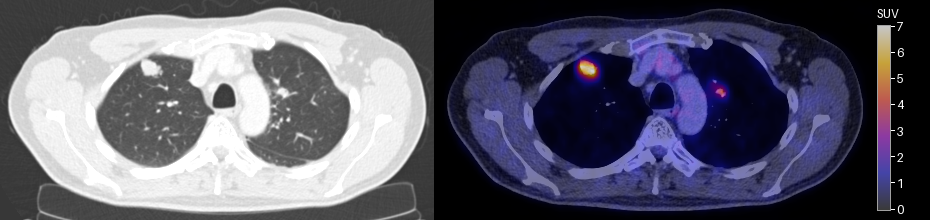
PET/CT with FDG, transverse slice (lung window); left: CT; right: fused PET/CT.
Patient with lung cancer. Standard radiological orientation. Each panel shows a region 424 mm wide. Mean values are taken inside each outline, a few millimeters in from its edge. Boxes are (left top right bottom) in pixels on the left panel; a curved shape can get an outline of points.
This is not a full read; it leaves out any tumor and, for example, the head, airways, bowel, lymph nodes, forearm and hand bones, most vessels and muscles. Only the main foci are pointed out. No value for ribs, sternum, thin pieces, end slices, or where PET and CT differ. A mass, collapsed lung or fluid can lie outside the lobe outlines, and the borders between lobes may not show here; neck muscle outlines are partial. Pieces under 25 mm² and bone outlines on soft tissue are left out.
Chest.
Anatomy and uptake:
Left lower lobe: outline 249,143 282,156 295,157 307,162 292,167 282,162 276,165 251,152
Left upper lobe: (250 42 349 161); SUVmean about 0.4
Right upper lobe: (96 54 212 167); SUVmean about 0.4
Aorta: (241 79 267 133); SUVmean about 1.5
Left deep back muscles: (224 169 260 192); SUVmean about 0.7
Right deep back muscles: (179 166 212 190); SUVmean about 0.9
Left scapula: outline 381,114 389,115 390,120 376,130 368,149 347,171 342,180 341,191 326,195 368,145 375,119
Right scapula: outline 48,110 63,113 66,133 72,145 94,169 115,183 120,193 107,184 86,181 86,165 67,141 61,125 47,116
Sternum: (192 29 254 52)
Vertebrae (parts of two levels): (204 117 238 147) and (187 149 217 170) and (225 151 255 175) and (214 173 220 193); SUVmean about 1.0
Right ribs: (162 43 179 53) and (102 63 124 90) and (87 105 93 128) and outline 201,140 205,147 181,172 153,178 141,178 131,172 133,169 169,166 192,152 and (97 142 115 161)
Left ribs: (264 36 273 48) and (305 45 327 67) and (350 89 358 111) and (342 123 357 148) and (236 141 264 169) and (287 163 326 178)
A focus of increased uptake lies in the right lung field, in or next to the right upper lobe, at (139 60 160 78); peak over SUV 7, where the scale ends. There is a focus of increased uptake in the left lung field, in or next to the left upper lobe (peak SUV 4.2 in this picture), at (279 87 286 96).